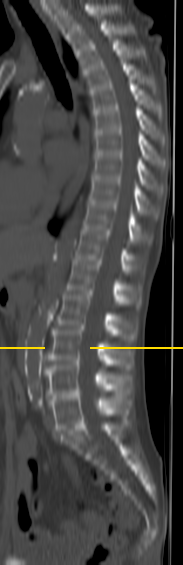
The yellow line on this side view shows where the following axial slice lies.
The line crosses the L3 vertebral body.
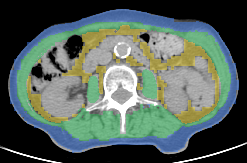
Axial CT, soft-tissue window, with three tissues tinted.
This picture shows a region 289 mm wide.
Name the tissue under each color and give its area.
Blue: subcutaneous fat, 69 cm²
Yellow: visceral fat, 48 cm²
Green: skeletal muscle, 91 cm²